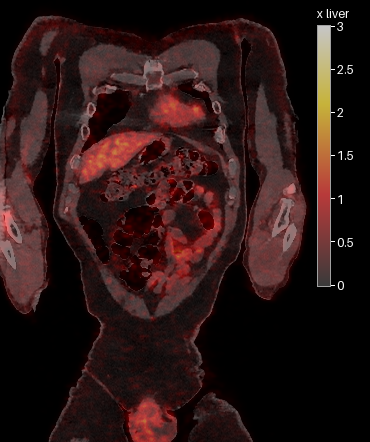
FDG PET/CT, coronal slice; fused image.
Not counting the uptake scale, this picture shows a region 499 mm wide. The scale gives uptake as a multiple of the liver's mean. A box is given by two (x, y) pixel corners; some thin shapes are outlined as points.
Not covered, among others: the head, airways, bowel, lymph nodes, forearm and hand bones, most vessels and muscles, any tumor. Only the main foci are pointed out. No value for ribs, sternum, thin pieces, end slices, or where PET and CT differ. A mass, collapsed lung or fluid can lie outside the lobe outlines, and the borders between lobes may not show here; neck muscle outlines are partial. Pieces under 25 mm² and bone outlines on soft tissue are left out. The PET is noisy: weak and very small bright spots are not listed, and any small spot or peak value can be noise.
The plane lies in the front part of the trunk.
[{"structure": "liver", "location": "(79, 132)-(160, 183)", "uptake": "mean uptake on this slice 1.1 times the whole liver's mean"}, {"structure": "right middle lobe", "location": "(82, 91)-(126, 148)", "uptake": "mean uptake 0.1 times the liver's"}, {"structure": "left upper lobe", "location": "outline (180, 84) (191, 84) (193, 88) (198, 91) (207, 91) (212, 109) (208, 108) (202, 96) (191, 94) (189, 91) (180, 88)"}, {"structure": "stomach", "location": "(138, 136)-(170, 164)", "uptake": "mean uptake 0.4 times the liver's"}, {"structure": "right ventricle", "location": "(153, 96)-(193, 125)", "uptake": "mean uptake 1.0 times the liver's"}, {"structure": "left humerus", "location": "(283, 182)-(295, 195)"}, {"structure": "sternum", "location": "(143, 60)-(163, 89)"}, {"structure": "right ribs", "location": "(93, 87)-(96, 91) and (87, 104)-(95, 115) and (82, 126)-(89, 138) and (70, 155)-(78, 168)"}, {"structure": "left ribs", "location": "(200, 81)-(207, 88) and (212, 101)-(219, 113) and (218, 127)-(225, 143)"}]